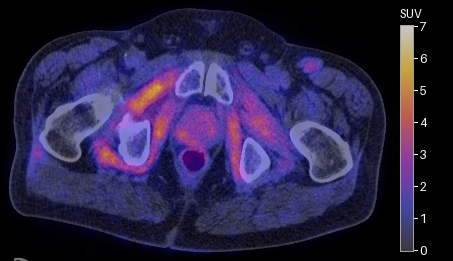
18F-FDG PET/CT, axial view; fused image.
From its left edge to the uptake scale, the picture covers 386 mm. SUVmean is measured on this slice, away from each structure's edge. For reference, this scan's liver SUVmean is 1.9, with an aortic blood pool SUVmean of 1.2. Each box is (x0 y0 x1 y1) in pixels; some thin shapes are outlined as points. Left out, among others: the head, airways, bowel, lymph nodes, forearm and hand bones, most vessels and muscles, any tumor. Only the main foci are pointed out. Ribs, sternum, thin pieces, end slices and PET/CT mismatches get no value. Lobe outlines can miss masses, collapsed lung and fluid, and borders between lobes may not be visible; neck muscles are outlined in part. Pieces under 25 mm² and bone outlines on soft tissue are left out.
The slice passes through the pelvis.
[{"structure": "right femoral artery", "location": "(124 52 134 62)"}, {"structure": "left gluteus maximus", "location": "(201 184 348 233)", "uptake": "SUVmean about 0.7"}, {"structure": "right gluteus maximus", "location": "(32 160 164 220)", "uptake": "SUVmean about 0.7"}, {"structure": "left iliopsoas", "location": "(296 92 323 117)", "uptake": "SUVmean about 1.2"}, {"structure": "right iliopsoas", "location": "(78 60 115 83)", "uptake": "SUVmean about 1.2"}, {"structure": "left ischium", "location": "(240 139 268 182)", "uptake": "SUVmean about 1.4"}, {"structure": "left pubic bone", "location": "(205 60 232 105)", "uptake": "SUVmean about 0.9"}, {"structure": "right ischium", "location": "(119 120 149 165)", "uptake": "SUVmean about 1.4"}, {"structure": "right pubic bone", "location": "(174 60 204 98)", "uptake": "SUVmean about 1.4"}, {"structure": "left femur", "location": "(289 120 352 181)", "uptake": "SUVmean about 0.6"}, {"structure": "right femur", "location": "(39 87 124 161)", "uptake": "SUVmean about 0.6"}]
Further areas of uptake in the abdomen or pelvis: (132 82 162 108) and (102 151 114 161); brightest of these: peak SUV 5.8 in this picture.